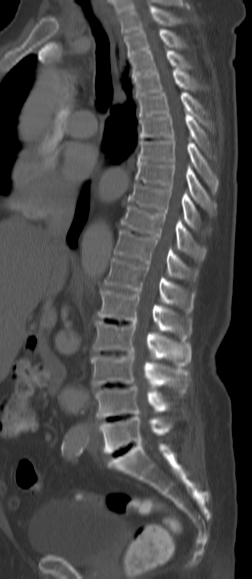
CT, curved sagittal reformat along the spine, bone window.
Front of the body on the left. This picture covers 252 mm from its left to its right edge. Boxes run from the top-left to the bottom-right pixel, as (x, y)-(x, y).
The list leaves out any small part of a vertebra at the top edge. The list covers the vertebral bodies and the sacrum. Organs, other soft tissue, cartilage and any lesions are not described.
[{"structure": "C7", "location": "(114, 0)-(131, 11) (cut by the top edge)"}, {"structure": "T1", "location": "(120, 12)-(141, 32)"}, {"structure": "T2", "location": "(126, 33)-(146, 53)"}, {"structure": "T3", "location": "(132, 54)-(154, 74)"}, {"structure": "T4", "location": "(136, 74)-(160, 95)"}, {"structure": "T5", "location": "(140, 96)-(167, 116)"}, {"structure": "T6", "location": "(142, 117)-(172, 137)"}, {"structure": "T7", "location": "(142, 141)-(174, 161)"}, {"structure": "T8", "location": "(137, 164)-(174, 185)"}, {"structure": "T9", "location": "(132, 186)-(171, 209)"}, {"structure": "T10", "location": "(125, 207)-(164, 235)"}, {"structure": "T11", "location": "(116, 231)-(154, 261)"}, {"structure": "T12", "location": "(106, 261)-(146, 290)"}, {"structure": "L1", "location": "(101, 292)-(138, 320)"}, {"structure": "L2", "location": "(95, 323)-(131, 350)"}, {"structure": "L3", "location": "(93, 357)-(132, 383)"}, {"structure": "L4", "location": "(97, 387)-(138, 415)"}, {"structure": "L5", "location": "(103, 417)-(139, 450)"}, {"structure": "sacrum and coccyx", "location": "(108, 441)-(211, 569)"}]